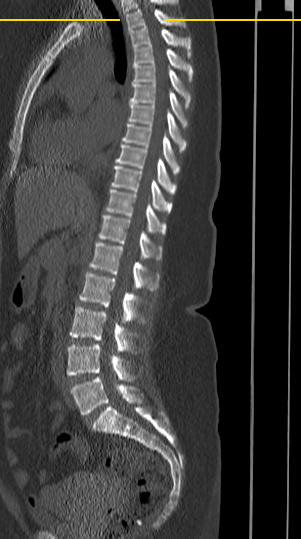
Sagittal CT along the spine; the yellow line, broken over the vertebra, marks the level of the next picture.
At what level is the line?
The line runs through the body of T2.
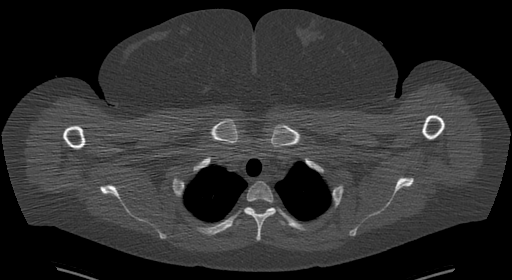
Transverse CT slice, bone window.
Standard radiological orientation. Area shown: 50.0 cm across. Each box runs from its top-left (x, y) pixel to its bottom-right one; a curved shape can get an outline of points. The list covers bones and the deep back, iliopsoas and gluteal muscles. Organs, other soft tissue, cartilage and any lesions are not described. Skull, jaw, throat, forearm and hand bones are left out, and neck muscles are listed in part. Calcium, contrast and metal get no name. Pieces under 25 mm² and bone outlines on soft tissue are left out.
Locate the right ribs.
At (194, 156) to (210, 171) and (172, 178) to (183, 196) and (198, 211) to (239, 234).
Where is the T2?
At (246, 181) to (273, 202) and (244, 209) to (274, 239).
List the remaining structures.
Right clavicle: (209, 119) to (239, 143)
Left humerus: (421, 114) to (444, 139)
Left clavicle: (269, 124) to (302, 147)
Left scapula: (367, 176) to (413, 217) and (349, 224) to (359, 235)
Right scapula: (100, 184) to (149, 223) and (151, 224) to (165, 238)
Left ribs: (306, 158) to (323, 171) and (332, 186) to (342, 206) and (277, 207) to (305, 229)
Right humerus: (63, 125) to (85, 149)
Left paraspinal muscles: (263, 218) to (288, 240)
Right paraspinal muscles: (232, 218) to (256, 239)